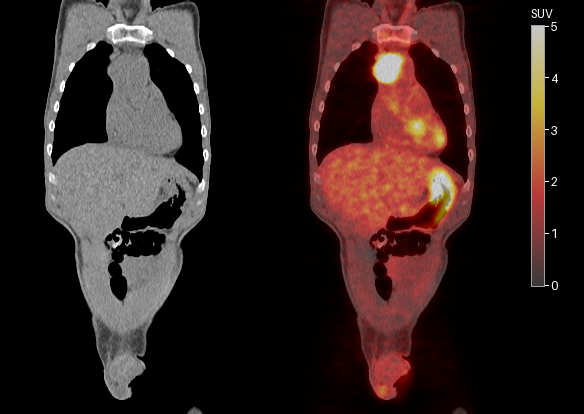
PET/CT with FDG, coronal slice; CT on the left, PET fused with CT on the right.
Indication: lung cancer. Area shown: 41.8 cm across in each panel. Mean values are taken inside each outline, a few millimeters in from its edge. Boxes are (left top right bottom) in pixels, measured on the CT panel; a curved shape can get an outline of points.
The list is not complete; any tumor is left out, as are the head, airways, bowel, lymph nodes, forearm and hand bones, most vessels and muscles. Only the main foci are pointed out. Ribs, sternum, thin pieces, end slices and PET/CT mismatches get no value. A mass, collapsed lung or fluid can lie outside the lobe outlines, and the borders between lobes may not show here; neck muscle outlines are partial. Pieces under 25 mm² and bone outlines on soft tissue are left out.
The plane lies in the front part of the trunk.
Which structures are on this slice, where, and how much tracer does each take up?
On this slice:
Liver: (55 142 180 239); SUVmean about 2.0
Left lower lobe: (186 163 201 177)
Right lower lobe: (51 133 87 162); SUVmean about 0.3, well below the liver
Right middle lobe: (54 97 108 141); SUVmean about 0.3, well below the liver
Left upper lobe: (145 45 203 164); SUVmean about 0.4, well below the liver
Right upper lobe: (60 41 111 104); SUVmean about 0.4, well below the liver
Stomach: (119 174 190 229); SUVmean about 2.7; within 1 cm of its outline or inside it: peak over SUV 5, where the scale ends
Myocardium: (146 116 183 151); SUVmean about 3.5, above the liver
Right atrium: (105 90 132 138); SUVmean about 1.6, below the liver
Left ventricle: (158 124 179 147); SUVmean about 2.7, above the liver
Right ventricle: (122 96 168 151); SUVmean about 1.8, similar to the liver
Aorta: (123 62 145 106); SUVmean about 1.7, similar to the liver
Pulmonary artery: (146 84 162 96); SUVmean about 1.9, similar to the liver
Sternum: (109 24 148 42)
Right ribs: (87 43 93 50) and (69 64 73 70) and (60 81 63 91) and (54 101 58 111) and (50 122 53 130) and (46 144 51 153) and (50 172 53 177)
Left ribs: (167 49 173 57) and (186 66 190 72) and (194 82 198 93) and (199 105 203 113) and (200 126 206 136) and (204 150 207 158) and (199 180 204 188)
There is a focus of increased uptake in the chest, near the midline, next to the aorta and the right upper lobe (peak over SUV 5, where the scale ends), at (107 52 138 83).